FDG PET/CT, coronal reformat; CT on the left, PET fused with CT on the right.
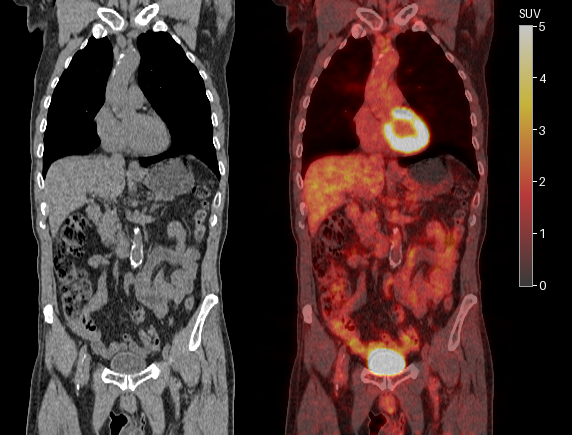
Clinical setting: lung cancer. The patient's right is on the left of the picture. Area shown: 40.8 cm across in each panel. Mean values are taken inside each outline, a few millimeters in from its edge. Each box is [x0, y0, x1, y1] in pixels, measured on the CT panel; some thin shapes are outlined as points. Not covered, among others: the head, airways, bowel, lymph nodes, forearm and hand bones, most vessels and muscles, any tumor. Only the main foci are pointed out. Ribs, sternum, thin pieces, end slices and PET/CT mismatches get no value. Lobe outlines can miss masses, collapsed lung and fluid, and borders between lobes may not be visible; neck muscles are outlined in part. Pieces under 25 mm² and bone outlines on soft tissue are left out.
The plane lies in the middle of the trunk.
Left adrenal gland: [149, 204, 157, 211]. The urinary bladder is at [110, 351, 145, 372], peak over SUV 5, where the scale ends. Liver [45, 156, 124, 235]: SUVmean about 2.3. Left lower lobe, outline 202,114 209,114 211,141 219,177 200,156 194,155 189,151 164,156 159,160 149,162 145,166 139,162 139,157 157,156 166,152 172,143 172,129 175,129 184,120 193,116 201,116, SUVmean about 0.3. Right lower lobe [43, 133, 99, 175]: SUVmean about 0.2. Right middle lobe [45, 99, 102, 136]: SUVmean about 0.4. Left upper lobe, [137, 32, 209, 130], SUVmean about 0.4. The right upper lobe is at [51, 37, 112, 102], SUVmean about 0.5. Pancreas [97, 210, 120, 245] and [155, 195, 171, 200]: SUVmean about 1.7. The stomach is at [134, 157, 193, 196], SUVmean about 0.7. Myocardium, outline 137,114 157,114 164,120 171,133 171,140 167,149 161,153 149,155 148,153 136,151 130,145 127,127 134,140 142,148 154,150 162,146 166,140 165,133 157,121 143,119, SUVmean about 4.9. The right atrium is at [94, 103, 126, 149], SUVmean about 1.7. Left ventricle [127, 114, 165, 149]: SUVmean about 4.0. Right ventricle at [125, 141, 128, 145]. Aorta, [106, 49, 138, 119] and [129, 229, 142, 267], SUVmean about 1.8. The left external iliac or femoral artery is at [165, 343, 169, 348]. The right external iliac or femoral artery is at [75, 345, 86, 385]. The left external iliac or femoral vein is at [161, 347, 168, 359]. Right external iliac or femoral vein: [81, 352, 90, 381]. Inferior vena cava [109, 152, 124, 171]: SUVmean about 1.9. Portal and splenic vein: [94, 193, 108, 200] and [147, 197, 151, 200]. Pulmonary artery [127, 84, 142, 106]: SUVmean about 1.9. Left gluteus medius, [210, 324, 220, 350], SUVmean about 0.7. The left gluteus minimus is at [202, 313, 214, 350], SUVmean about 0.8. Left iliopsoas [170, 307, 199, 385]: SUVmean about 0.8. Right iliopsoas, [51, 324, 77, 374], SUVmean about 0.7. Left ilium outline 207,294 217,296 217,301 209,307 208,312 204,315 198,346 194,350 190,350 188,343 190,342 191,332: SUVmean about 0.8. Left pubic bone [128, 364, 159, 391]: SUVmean about 1.1. The right pubic bone is at [101, 367, 126, 389], SUVmean about 1.3. Right ilium, [43, 304, 51, 323], SUVmean about 1.0. Left clavicle [135, 4, 157, 25]: SUVmean about 0.8. The right clavicle is at [97, 7, 123, 29], SUVmean about 1.0. Right ribs: [92, 24, 105, 38] and [80, 39, 86, 48] and [64, 58, 70, 68] and [51, 79, 58, 87] and [45, 97, 50, 108] and [40, 120, 45, 130] and [37, 142, 42, 156] and [37, 172, 42, 186] and [41, 202, 44, 213] and [40, 221, 42, 226]. Left ribs at [153, 22, 166, 31] and [172, 36, 179, 42] and [187, 52, 193, 61] and [199, 71, 206, 78] and [205, 90, 212, 100] and [211, 114, 216, 125] and [213, 137, 219, 147] and [219, 161, 223, 173] and [214, 191, 220, 205] and [211, 216, 216, 224].